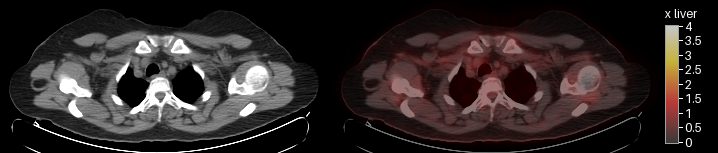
FDG PET/CT, transverse slice; left: CT; right: fused PET/CT.
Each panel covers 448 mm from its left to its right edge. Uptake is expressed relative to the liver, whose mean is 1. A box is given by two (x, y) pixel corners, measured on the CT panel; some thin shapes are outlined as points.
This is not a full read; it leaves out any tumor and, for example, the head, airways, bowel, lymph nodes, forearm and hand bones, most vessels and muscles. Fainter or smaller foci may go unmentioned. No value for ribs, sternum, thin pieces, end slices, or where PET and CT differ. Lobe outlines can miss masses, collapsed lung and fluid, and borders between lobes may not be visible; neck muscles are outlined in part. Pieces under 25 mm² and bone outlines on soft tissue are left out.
Level of the thoracic inlet.
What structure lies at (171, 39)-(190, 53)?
Left clavicle.
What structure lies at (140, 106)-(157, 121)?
Right deep back muscles, mean uptake 0.3 times the liver's.
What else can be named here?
Left humerus: (245, 65)-(268, 92); mean uptake 0.2 times the liver's
Right scapula: (60, 80)-(90, 116); mean uptake 0.4 times the liver's
Vertebrae (parts of two levels): (150, 78)-(168, 90) and (142, 91)-(157, 111) and (163, 93)-(179, 108) and (157, 103)-(162, 107)
Right upper lobe: (119, 69)-(147, 105); mean uptake 0.3 times the liver's
Left scapula: (229, 78)-(253, 94) and (241, 104)-(255, 115); mean uptake 0.4 times the liver's
Left ribs: (194, 66)-(203, 78) and (202, 91)-(211, 101) and (170, 91)-(196, 109)
Right humerus: (59, 75)-(72, 84)
Right ribs: (117, 64)-(127, 81) and (129, 90)-(150, 113) and (112, 95)-(122, 104)
Left deep back muscles: (163, 106)-(180, 121); mean uptake 0.3 times the liver's
Right clavicle: (134, 41)-(150, 53)
Sternum: (147, 36)-(156, 45) and (164, 36)-(173, 45)
Left upper lobe: (173, 69)-(202, 102); mean uptake 0.3 times the liver's